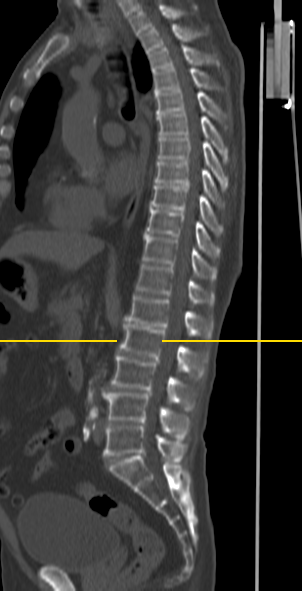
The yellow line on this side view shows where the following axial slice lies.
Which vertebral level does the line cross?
The line runs through the body of L2.
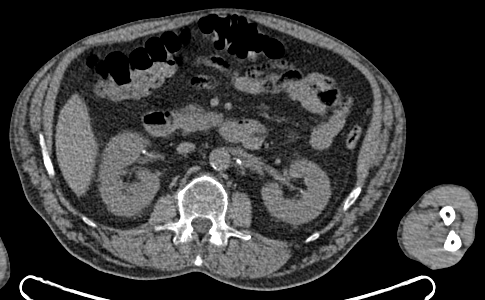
Transverse CT slice, soft-tissue window.
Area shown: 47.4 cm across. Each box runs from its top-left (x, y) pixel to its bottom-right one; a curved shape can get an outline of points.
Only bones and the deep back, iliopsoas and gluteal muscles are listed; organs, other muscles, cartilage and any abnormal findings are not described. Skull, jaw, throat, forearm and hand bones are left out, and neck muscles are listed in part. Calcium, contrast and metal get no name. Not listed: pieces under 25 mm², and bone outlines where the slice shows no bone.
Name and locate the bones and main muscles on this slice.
| Structure | Location |
|---|---|
| part of L1 | (196, 257) to (201, 264) |
| L2 vertebra | (156, 175) to (242, 243) |
| left 11th rib | (345, 188) to (360, 208) |
| left 12th rib | (307, 234) to (318, 240) |
| right 11th rib | (44, 151) to (52, 173) |
| right 12th rib | (82, 217) to (95, 225) |
| left deep back muscles | (210, 240) to (284, 274) |
| right deep back muscles | (114, 234) to (193, 268) |
| left psoas | (231, 192) to (249, 225) |
| right psoas | (153, 194) to (173, 220) |